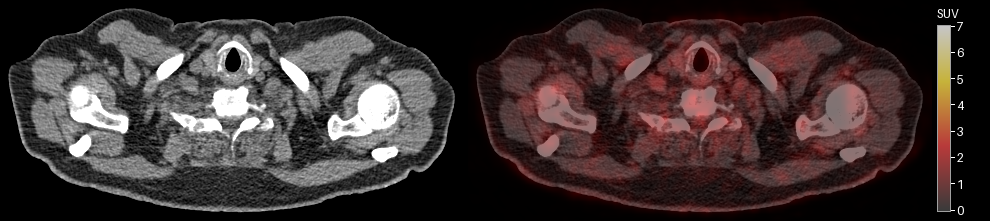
18F-FDG PET/CT, transverse slice; left: CT; right: fused PET/CT.
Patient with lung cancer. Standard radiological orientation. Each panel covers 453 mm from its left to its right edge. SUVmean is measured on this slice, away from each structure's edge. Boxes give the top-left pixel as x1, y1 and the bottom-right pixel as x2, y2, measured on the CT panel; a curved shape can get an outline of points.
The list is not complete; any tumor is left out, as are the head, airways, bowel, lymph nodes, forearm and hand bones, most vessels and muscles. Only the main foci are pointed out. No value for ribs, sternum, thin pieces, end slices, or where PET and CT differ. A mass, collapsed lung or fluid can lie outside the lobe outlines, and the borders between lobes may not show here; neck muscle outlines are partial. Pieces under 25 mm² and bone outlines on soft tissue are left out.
The slice passes through the lower neck.
| Structure | Location | Uptake |
|---|---|---|
| left thyroid lobe | x1=252 y1=60 x2=259 y2=75 | - |
| right thyroid lobe | x1=204 y1=51 x2=215 y2=76 | - |
| left deep back muscles (part) | x1=237 y1=132 x2=267 y2=162 | SUVmean 0.9 |
| right deep back muscles (part) | x1=193 y1=134 x2=222 y2=160 | SUVmean 0.7 |
| left clavicle | x1=280 y1=58 x2=308 y2=92 | SUVmean 0.5 |
| right clavicle | x1=157 y1=54 x2=183 y2=80 | SUVmean 0.5 |
| left humerus | x1=357 y1=84 x2=398 y2=131 | SUVmean 0.7 |
| right humerus | x1=69 y1=84 x2=92 y2=103 | - |
| left scapula | x1=328 y1=113 x2=374 y2=139 and x1=372 y1=146 x2=396 y2=161 | SUVmean 0.8 |
| right scapula | x1=70 y1=94 x2=127 y2=131 and x1=70 y1=133 x2=92 y2=156 | SUVmean 0.8 |
| vertebrae (parts of two levels) | x1=210 y1=87 x2=266 y2=114 and x1=190 y1=118 x2=221 y2=131 and x1=243 y1=118 x2=258 y2=122 and x1=260 y1=118 x2=272 y2=129 and x1=233 y1=121 x2=256 y2=140 | SUVmean 1.4 |
| right rib | x1=173 y1=114 x2=194 y2=125 | - |